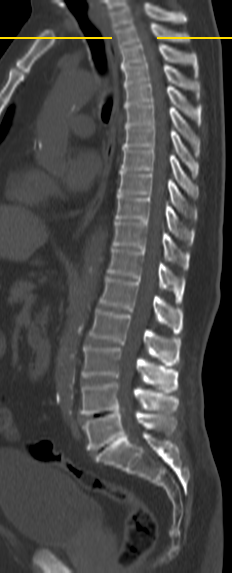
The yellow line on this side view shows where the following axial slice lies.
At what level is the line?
The line runs through the body of T2.
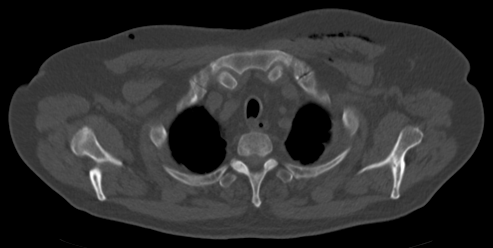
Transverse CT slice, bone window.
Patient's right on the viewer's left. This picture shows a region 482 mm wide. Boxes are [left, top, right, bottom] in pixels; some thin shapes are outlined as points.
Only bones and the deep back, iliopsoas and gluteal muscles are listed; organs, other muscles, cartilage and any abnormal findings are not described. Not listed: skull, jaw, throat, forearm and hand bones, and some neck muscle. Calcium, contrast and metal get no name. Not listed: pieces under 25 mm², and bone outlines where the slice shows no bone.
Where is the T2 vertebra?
At [237, 132, 271, 156] and outline 275,163 276,165 268,170 259,184 258,196 261,203 255,206 252,202 252,186 249,178 235,167 247,169 254,174.
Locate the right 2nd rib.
At [151, 126, 167, 148].
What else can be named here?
Left 1st rib: [295, 61, 330, 103]
Part of T3: [277, 169, 291, 182] and [220, 174, 234, 186] and [232, 161, 247, 168] and [265, 158, 276, 166]
Left 3rd rib: outline 346,149 347,152 338,163 316,176 295,177 285,165 321,166 341,155
Right 1st rib: outline 194,78 199,86 204,87 204,94 201,99 177,111 177,106 191,91 191,81
Right deep back muscles: [215, 178, 250, 205]
Sternum: [220, 50, 281, 74]
Left clavicle: [268, 65, 284, 80]
Left 2nd rib: [343, 110, 358, 136]
Right 3rd rib: outline 231,160 231,164 217,181 204,185 183,182 165,168 186,175 208,175
Left scapula: outline 407,126 418,128 422,138 406,152 399,195 392,198 393,180 387,167 380,167 378,173 353,173 353,169 364,169 383,159 400,131
Right humerus: [70, 126, 84, 136]
Right clavicle: [215, 71, 236, 88]
Right scapula: outline 85,126 92,129 101,146 121,162 121,166 107,166 102,173 103,200 97,197 89,178 91,160 76,155 70,146 71,137
Left deep back muscles: [262, 177, 294, 206]